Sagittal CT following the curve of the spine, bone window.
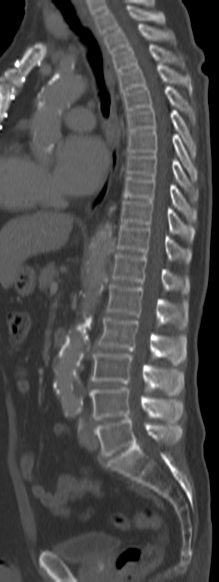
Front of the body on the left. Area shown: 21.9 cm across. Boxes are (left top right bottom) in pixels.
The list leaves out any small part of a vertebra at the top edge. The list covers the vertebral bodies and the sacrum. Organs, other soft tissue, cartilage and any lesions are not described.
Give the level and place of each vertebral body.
C7 at (89 0 105 11) (only partly shown). T1 at (96 13 116 31). The T2 vertebra is at (105 32 127 50). T3: (113 51 135 68). The T4 vertebra is at (119 69 144 90). T5: (123 90 150 110). T6: (128 111 154 130). T7 at (128 133 155 152). T8 at (127 156 155 176). T9 at (125 180 154 197). T10: (122 202 152 224). T11: (117 228 150 251). T12: (113 255 146 281). L1 at (107 285 142 314). L2 at (101 318 138 347). L3: (94 354 130 381). The L4 vertebra is at (92 388 129 417). The L5 vertebra is at (97 420 132 454). Sacrum and coccyx: (106 441 192 572).